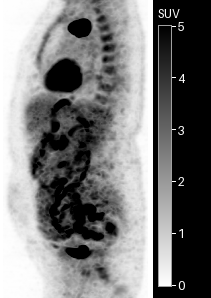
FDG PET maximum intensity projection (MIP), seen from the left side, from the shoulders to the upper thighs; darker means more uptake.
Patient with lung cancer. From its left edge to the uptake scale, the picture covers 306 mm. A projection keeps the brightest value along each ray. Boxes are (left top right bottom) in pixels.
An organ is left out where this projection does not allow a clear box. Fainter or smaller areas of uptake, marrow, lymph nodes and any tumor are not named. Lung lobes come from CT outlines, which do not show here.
[{"structure": "heart", "location": "(38 53 91 102)", "uptake": "peak above SUV 5, the top of the scale"}, {"structure": "urinary bladder", "location": "(52 238 96 259)", "uptake": "peak above SUV 5, the top of the scale"}, {"structure": "kidney region", "location": "(60 116 104 171)", "uptake": "peak above SUV 5, the top of the scale"}]
A focus of increased uptake lies at the level of the chest, at (67 18 91 37); peak above SUV 5, the top of the scale. A focus of increased uptake lies at the level of the abdomen, at (72 108 76 114); peak SUV 4.7 in this picture.
Further areas of uptake project over the abdomen or pelvis at (58 193 104 241), (39 98 71 148), (39 173 68 203), (48 164 89 218), (55 148 84 179) and (67 114 89 138); brightest of these: peak above SUV 5, the top of the scale.